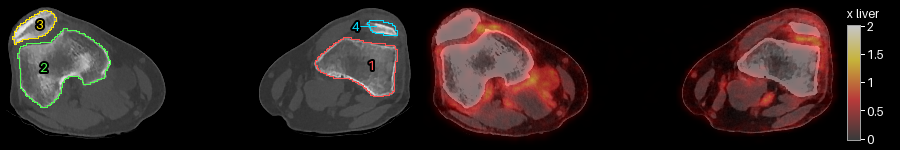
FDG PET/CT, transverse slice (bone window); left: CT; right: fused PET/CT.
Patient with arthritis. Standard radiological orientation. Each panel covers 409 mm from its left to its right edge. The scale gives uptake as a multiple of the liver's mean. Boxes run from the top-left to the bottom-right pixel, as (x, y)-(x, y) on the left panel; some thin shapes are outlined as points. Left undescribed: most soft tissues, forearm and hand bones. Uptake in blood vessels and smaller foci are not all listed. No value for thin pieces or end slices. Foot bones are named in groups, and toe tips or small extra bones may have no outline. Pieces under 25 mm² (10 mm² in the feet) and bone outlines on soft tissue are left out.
At or near the knees.
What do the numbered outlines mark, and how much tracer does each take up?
1: left femur, mean uptake 0.1 times the liver's
2: right femur, mean uptake 0.1 times the liver's
3: right patella, mean uptake 0.2 times the liver's
4: left patella, mean uptake 0.3 times the liver's
A focus of increased uptake lies in the right knee region, next to the right femur, at (53, 24)-(79, 33); peak uptake 1.2 times the liver's mean. There is a focus of increased uptake in the right knee region, next to the right femur (peak uptake 1.2 times the liver's mean), at (90, 71)-(126, 99). Focal uptake in the right knee region, next to the right femur, at (61, 87)-(68, 98): peak uptake 1.0 times the liver's mean. A blood vessel, other physiologic uptake, inflammation or a lesion can look like this.